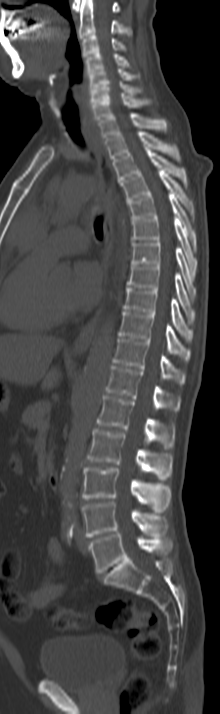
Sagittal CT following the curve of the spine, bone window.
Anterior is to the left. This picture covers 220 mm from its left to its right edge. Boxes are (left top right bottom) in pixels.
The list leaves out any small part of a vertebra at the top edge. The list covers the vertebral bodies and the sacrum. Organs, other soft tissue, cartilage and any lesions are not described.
The C2 vertebra is at (79 0 95 38) (cut by the top edge). C3: (82 37 98 53). C4: (86 56 101 71). C5: (90 72 106 86). C6 at (92 85 109 101). C7 at (93 102 110 116). The T1 vertebra is at (101 118 117 134). T2: (106 136 125 155). The T3 vertebra is at (113 157 136 177). T4: (123 177 147 197). The T5 vertebra is at (131 198 153 218). T6: (134 219 158 239). T7: (132 243 159 263). The T8 vertebra is at (131 267 158 287). T9 at (126 291 156 311). The T10 vertebra is at (120 315 153 338). T11: (115 339 148 365). T12: (108 369 140 395). L1 at (98 399 133 428). L2 at (90 432 123 461). L3 at (84 468 117 497). L4: (83 503 116 535). L5 at (90 534 123 571). Sacrum and coccyx at (104 555 184 689).